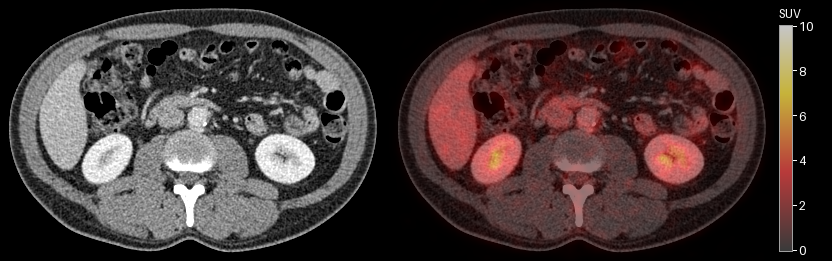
18F-FDG PET/CT, axial view; left: CT; right: fused PET/CT.
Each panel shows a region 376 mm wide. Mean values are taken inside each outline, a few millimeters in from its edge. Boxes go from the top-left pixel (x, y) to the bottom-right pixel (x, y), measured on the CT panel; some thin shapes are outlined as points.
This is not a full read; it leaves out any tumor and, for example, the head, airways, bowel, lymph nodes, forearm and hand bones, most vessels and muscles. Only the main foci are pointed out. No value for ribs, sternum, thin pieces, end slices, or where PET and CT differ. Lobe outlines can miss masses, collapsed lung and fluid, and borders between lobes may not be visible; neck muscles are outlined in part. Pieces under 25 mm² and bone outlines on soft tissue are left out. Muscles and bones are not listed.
Abdominal level.
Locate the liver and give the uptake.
At (39, 59) to (86, 169); mean SUV 2.6.
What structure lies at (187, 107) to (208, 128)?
Aorta, mean SUV 2.0.
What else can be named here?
Left kidney: (255, 133) to (314, 183); mean SUV 3.2
IVC: (159, 109) to (183, 126); mean SUV 2.2
Right kidney: (82, 133) to (132, 183); mean SUV 3.6
Increased uptake in or close to the left kidney lies at (269, 154) to (282, 166) and (283, 149) to (294, 162); highest among them: SUV up to 5.9 here. On PET there is increased uptake at (99, 149) to (113, 168), in or next to the right kidney (SUV up to 6.3 here).